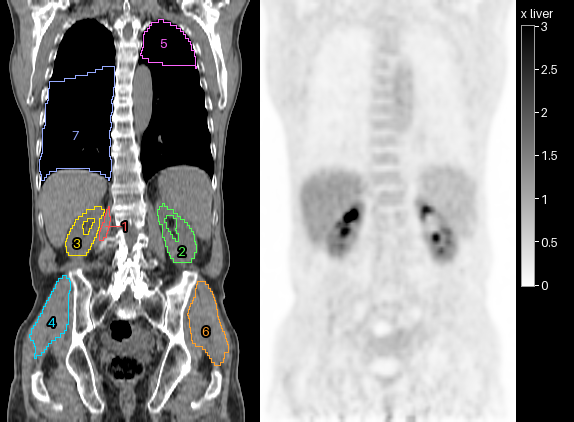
FDG PET/CT, coronal reformat; left: CT; right: PET, darker meaning more uptake.
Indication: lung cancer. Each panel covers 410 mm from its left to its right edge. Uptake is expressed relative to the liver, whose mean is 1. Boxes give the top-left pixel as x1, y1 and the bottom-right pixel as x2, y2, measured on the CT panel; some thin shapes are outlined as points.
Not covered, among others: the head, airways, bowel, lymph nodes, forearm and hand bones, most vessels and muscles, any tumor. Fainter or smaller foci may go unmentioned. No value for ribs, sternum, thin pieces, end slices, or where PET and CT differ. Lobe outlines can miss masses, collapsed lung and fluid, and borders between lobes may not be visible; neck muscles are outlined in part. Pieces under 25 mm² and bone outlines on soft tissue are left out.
The plane lies in the back part of the trunk.
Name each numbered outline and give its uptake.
1: right psoas
2: left kidney, mean uptake 1.5 times the liver's
3: right kidney, mean uptake 1.8 times the liver's
4: right gluteus medius, mean uptake 0.3 times the liver's
5: left upper lobe, mean uptake 0.2 times the liver's
6: left gluteus medius, mean uptake 0.3 times the liver's
7: right lower lobe, mean uptake 0.2 times the liver's
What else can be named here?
Liver: x1=41 y1=172 x2=106 y2=246; mean uptake on this slice 1.1 times the whole liver's mean
Left lower lobe: x1=139 y1=56 x2=213 y2=180; mean uptake 0.2 times the liver's
Right upper lobe: x1=50 y1=19 x2=114 y2=80; mean uptake 0.2 times the liver's
Spleen: x1=158 y1=169 x2=211 y2=240; mean uptake 0.7 times the liver's
Aorta: x1=134 y1=66 x2=153 y2=133; mean uptake 0.7 times the liver's
Left deep back muscles: x1=131 y1=0 x2=147 y2=15; mean uptake 0.4 times the liver's
Right deep back muscles: x1=103 y1=0 x2=120 y2=18; mean uptake 0.3 times the liver's
Left gluteus maximus: x1=224 y1=353 x2=228 y2=362
Right gluteus maximus: x1=23 y1=338 x2=34 y2=371; mean uptake 0.3 times the liver's
Left gluteus minimus: x1=187 y1=334 x2=199 y2=355
Left psoas: x1=148 y1=206 x2=164 y2=258; mean uptake 0.3 times the liver's
Left ilium, acetabulum and ischium: outline 184,272 197,272 196,283 183,309 182,319 183,340 190,356 190,368 181,380 177,381 161,408 158,409 158,412 149,412 148,400 151,399 156,390 159,372 170,343 168,334 165,330 162,330 165,324 167,291 178,287 178,284 183,280; mean uptake 0.3 times the liver's
Right hip bone: x1=66 y1=269 x2=103 y2=412; mean uptake 0.3 times the liver's
Sacrum: x1=116 y1=284 x2=166 y2=327 and x1=89 y1=284 x2=118 y2=327; mean uptake 0.4 times the liver's
Left femur: x1=204 y1=372 x2=221 y2=399 and x1=192 y1=400 x2=202 y2=408
Right femur: x1=31 y1=372 x2=49 y2=405 and x1=53 y1=403 x2=61 y2=408
Left humerus: x1=204 y1=0 x2=228 y2=12; mean uptake 0.2 times the liver's
Right humerus: x1=27 y1=0 x2=49 y2=12; mean uptake 0.2 times the liver's
Left scapula: outline 181,0 203,0 212,13 218,13 218,21 214,30 218,34 226,72 226,102 223,108 219,108 221,94 217,80 217,69 207,34 201,25 197,24 195,18 191,18 190,15 184,15; mean uptake 0.3 times the liver's
Right scapula: outline 50,0 55,0 56,3 58,2 58,0 68,0 68,5 66,6 66,8 57,8 56,9 56,12 55,15 53,16 51,24 48,25 48,27 46,28 44,33 42,34 42,37 36,53 33,74 31,78 31,90 30,93 32,99 31,102 28,102 29,91 31,87 31,75 32,74 31,53 32,52 32,47 34,46 34,41 33,40 34,19 32,18 32,13 41,13 42,9 46,9 47,8 47,6 49,5; mean uptake 0.4 times the liver's
Vertebrae (parts of 17 levels): x1=124 y1=0 x2=129 y2=8 and x1=115 y1=16 x2=139 y2=24 and x1=114 y1=25 x2=126 y2=43 and x1=129 y1=25 x2=139 y2=43 and x1=117 y1=44 x2=137 y2=58 and x1=116 y1=59 x2=135 y2=74 and x1=116 y1=72 x2=132 y2=90 and x1=115 y1=88 x2=131 y2=102 and x1=114 y1=103 x2=131 y2=118 and x1=113 y1=119 x2=132 y2=133 and x1=114 y1=134 x2=136 y2=149 and x1=113 y1=150 x2=139 y2=168 and x1=112 y1=169 x2=141 y2=187 and x1=112 y1=188 x2=144 y2=208 and x1=115 y1=209 x2=145 y2=227 and x1=100 y1=231 x2=127 y2=258 and x1=134 y1=234 x2=147 y2=249 and x1=112 y1=250 x2=156 y2=283 and outline 113,272 115,272 118,284 123,284 127,278 131,278 133,284 137,284 140,280 140,272 144,272 148,281 157,281 159,278 161,283 158,284 158,287 156,287 155,283 143,283 140,290 132,290 131,284 126,283 123,290 120,293 116,293 113,290 114,281 111,280; mean uptake 0.6 times the liver's
Right ribs: x1=64 y1=19 x2=72 y2=27 and x1=102 y1=22 x2=114 y2=30 and x1=55 y1=34 x2=62 y2=43 and x1=115 y1=41 x2=117 y2=46 and x1=49 y1=53 x2=55 y2=62 and x1=45 y1=69 x2=51 y2=77 and x1=42 y1=91 x2=47 y2=102 and x1=39 y1=113 x2=44 y2=124 and x1=37 y1=141 x2=40 y2=155 and x1=36 y1=175 x2=40 y2=190 and x1=39 y1=213 x2=41 y2=224
Left ribs: x1=140 y1=22 x2=147 y2=30 and x1=181 y1=25 x2=190 y2=33 and x1=138 y1=41 x2=141 y2=46 and x1=193 y1=44 x2=199 y2=52 and x1=197 y1=63 x2=204 y2=71 and x1=200 y1=81 x2=206 y2=90 and x1=205 y1=97 x2=211 y2=108 and x1=208 y1=119 x2=213 y2=130 and x1=211 y1=144 x2=215 y2=158 and x1=212 y1=175 x2=216 y2=187 and x1=214 y1=213 x2=217 y2=224
Increased uptake in or close to the left kidney lies at x1=162 y1=206 x2=171 y2=215, x1=173 y1=234 x2=179 y2=243 and x1=180 y1=250 x2=182 y2=252; highest among them: peak above 3 times the liver's mean, the top of the scale. Increased uptake in or close to the right kidney lies at x1=78 y1=206 x2=98 y2=237; peak above 3 times the liver's mean, the top of the scale.